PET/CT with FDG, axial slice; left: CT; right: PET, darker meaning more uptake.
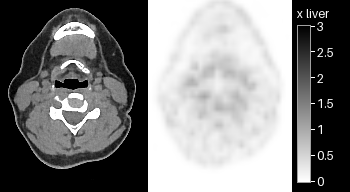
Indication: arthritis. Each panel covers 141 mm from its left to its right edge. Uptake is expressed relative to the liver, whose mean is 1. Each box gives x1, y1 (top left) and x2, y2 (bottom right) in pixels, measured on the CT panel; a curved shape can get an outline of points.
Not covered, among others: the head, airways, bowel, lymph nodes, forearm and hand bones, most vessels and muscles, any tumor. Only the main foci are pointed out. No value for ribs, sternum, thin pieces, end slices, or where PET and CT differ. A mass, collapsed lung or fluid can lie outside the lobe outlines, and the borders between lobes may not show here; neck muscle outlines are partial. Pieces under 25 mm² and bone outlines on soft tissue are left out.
Level of the middle cervical spine.
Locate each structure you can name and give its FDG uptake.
Cervical vertebra: outline 56,96 59,100 76,104 86,101 88,110 98,109 98,117 88,120 76,138 63,123 50,119 48,115 51,111 48,106 56,109 60,106 54,100.